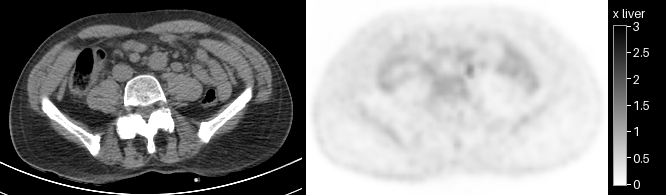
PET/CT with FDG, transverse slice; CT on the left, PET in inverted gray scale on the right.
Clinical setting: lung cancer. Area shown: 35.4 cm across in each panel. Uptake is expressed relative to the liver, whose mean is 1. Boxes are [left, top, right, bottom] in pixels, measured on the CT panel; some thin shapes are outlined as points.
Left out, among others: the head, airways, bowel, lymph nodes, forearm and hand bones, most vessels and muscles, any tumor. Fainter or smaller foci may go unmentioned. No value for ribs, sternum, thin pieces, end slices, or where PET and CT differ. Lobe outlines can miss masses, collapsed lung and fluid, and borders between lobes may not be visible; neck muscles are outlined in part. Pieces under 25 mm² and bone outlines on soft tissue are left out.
Lower abdomen, at the iliac crests.
The aorta is at [148, 53, 167, 69], mean uptake 0.8 times the liver's. Inferior vena cava, [113, 64, 132, 80], mean uptake 0.8 times the liver's. The left deep back muscles are at [158, 125, 198, 161], mean uptake 0.3 times the liver's. Right deep back muscles [101, 133, 145, 167]: mean uptake 0.3 times the liver's. The left gluteus medius is at [222, 119, 239, 133]. Right gluteus medius: [50, 122, 80, 144]. Left psoas [165, 74, 199, 101]: mean uptake 0.2 times the liver's. Right psoas [87, 79, 119, 112]: mean uptake 0.3 times the liver's. The left ilium is at outline 248,88 251,95 245,104 218,127 207,141 203,141 199,135 202,123 216,118, mean uptake 0.5 times the liver's. Right ilium outline 44,99 69,122 98,138 96,154 92,154 75,134 43,110: mean uptake 0.5 times the liver's. The vertebrae (parts of two levels) are at [125, 75, 164, 106] and outline 153,113 164,119 168,126 156,129 151,139 154,149 150,152 148,139 130,130 135,117 140,117 147,124 and [158, 114, 173, 130] and [118, 119, 133, 139], mean uptake 0.8 times the liver's.